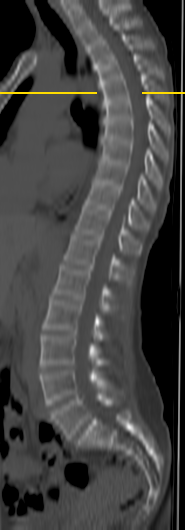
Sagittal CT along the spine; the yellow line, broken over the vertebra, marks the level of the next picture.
Level: T5.
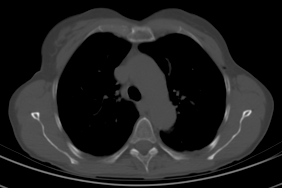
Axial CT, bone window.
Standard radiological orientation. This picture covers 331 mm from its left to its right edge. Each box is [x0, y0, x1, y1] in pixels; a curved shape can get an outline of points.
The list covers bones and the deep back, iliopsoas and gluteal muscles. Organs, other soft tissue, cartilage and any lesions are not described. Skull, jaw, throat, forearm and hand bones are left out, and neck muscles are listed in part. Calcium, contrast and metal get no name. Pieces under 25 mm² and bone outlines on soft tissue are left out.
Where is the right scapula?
Outline 32,112 39,113 39,118 46,136 58,148 75,159 78,162 77,163 72,163 63,152 47,140 43,134 41,124 32,116.
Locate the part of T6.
At [149, 148, 156, 153] and [131, 149, 138, 154].
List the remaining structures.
Sternum: [129, 26, 153, 42]
Right paraspinal muscles: [118, 157, 141, 171]
Left rib 2: [180, 29, 200, 44]
Left rib 4: [224, 106, 229, 121]
Left rib 6: [162, 147, 185, 158]
Right rib 6: [104, 145, 127, 162]
Left scapula: [208, 109, 251, 159]
Left rib 5: [208, 134, 220, 149]
T5: [132, 118, 155, 143] and [135, 151, 156, 170]
Right rib 2: [86, 27, 99, 37]
Left rib 3: [225, 76, 229, 93]
Left paraspinal muscles: [150, 156, 172, 170]
Right rib 5: [68, 143, 81, 158]
Right rib 3: [52, 81, 56, 98]
Right rib 4: [55, 114, 61, 130]